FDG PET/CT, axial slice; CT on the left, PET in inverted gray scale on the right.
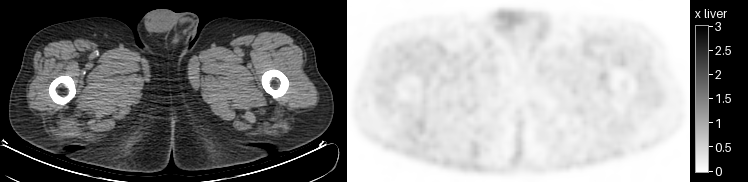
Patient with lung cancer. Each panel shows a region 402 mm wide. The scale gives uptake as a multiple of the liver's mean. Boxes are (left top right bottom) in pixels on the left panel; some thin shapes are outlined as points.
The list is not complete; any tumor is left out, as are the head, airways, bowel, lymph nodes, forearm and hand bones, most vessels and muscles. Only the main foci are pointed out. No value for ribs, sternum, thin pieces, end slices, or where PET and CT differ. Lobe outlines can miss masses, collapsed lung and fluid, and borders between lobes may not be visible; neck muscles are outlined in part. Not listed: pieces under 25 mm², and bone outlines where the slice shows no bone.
Level of the upper thighs, below the pelvic bones.
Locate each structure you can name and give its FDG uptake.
[{"structure": "left gluteus maximus", "location": "(263 116 284 132)"}, {"structure": "right gluteus maximus", "location": "(52 119 93 138)", "uptake": "mean uptake 0.5 times the liver's"}, {"structure": "left femur", "location": "(262 69 288 97)", "uptake": "mean uptake 0.2 times the liver's"}, {"structure": "right femur", "location": "(49 76 75 104)", "uptake": "mean uptake 0.2 times the liver's"}]